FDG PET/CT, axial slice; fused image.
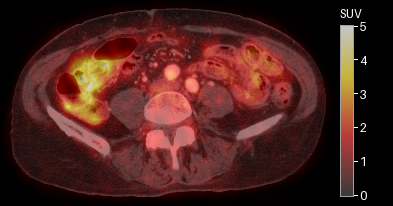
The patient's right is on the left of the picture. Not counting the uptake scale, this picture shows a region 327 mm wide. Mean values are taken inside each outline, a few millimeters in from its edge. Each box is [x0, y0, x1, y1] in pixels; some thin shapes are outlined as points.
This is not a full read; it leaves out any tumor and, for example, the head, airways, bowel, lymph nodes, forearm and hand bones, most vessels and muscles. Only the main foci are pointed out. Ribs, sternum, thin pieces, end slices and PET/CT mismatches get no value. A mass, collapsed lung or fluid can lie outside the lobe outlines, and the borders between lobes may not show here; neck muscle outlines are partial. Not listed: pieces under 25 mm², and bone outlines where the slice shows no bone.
Level of the iliac crests.
| Structure | Location | Uptake |
|---|---|---|
| left common iliac artery | [186, 78, 199, 92] | - |
| right common iliac artery | [164, 66, 179, 80] | - |
| left common iliac vein | [167, 81, 179, 89] | - |
| right common iliac vein | [150, 80, 166, 91] | - |
| left deep back muscles | [181, 141, 232, 182] | SUVmean 0.7 |
| right deep back muscles | [113, 147, 169, 185] | SUVmean 0.8 |
| left psoas | [200, 86, 231, 117] | SUVmean 1.0 |
| right psoas | [112, 89, 143, 126] | SUVmean 0.7 |
| left ilium | outline 278,113 283,114 274,125 259,134 237,140 237,133 240,130 | - |
| right ilium | outline 46,104 67,120 105,140 109,154 104,155 79,137 67,134 49,115 | SUVmean 1.0 |
| vertebrae (parts of two levels) | [144, 92, 191, 123] and [178, 127, 194, 142] and [146, 130, 162, 146] and [170, 132, 191, 166] and [152, 135, 168, 148] | SUVmean 1.7 |